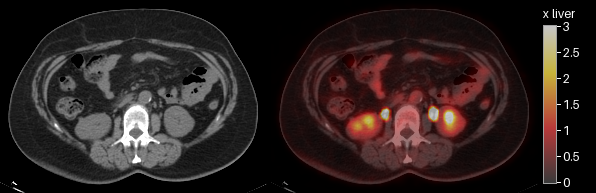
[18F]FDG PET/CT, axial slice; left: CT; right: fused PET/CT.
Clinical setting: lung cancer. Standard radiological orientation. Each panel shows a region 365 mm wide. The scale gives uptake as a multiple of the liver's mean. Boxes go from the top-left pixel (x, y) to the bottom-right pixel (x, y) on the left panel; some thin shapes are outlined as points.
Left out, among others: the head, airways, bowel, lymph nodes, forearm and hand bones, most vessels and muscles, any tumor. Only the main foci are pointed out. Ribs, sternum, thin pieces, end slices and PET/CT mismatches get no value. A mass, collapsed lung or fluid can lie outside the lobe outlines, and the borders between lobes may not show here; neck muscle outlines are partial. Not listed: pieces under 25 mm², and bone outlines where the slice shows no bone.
Abdominal level.
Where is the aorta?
At (138, 90) to (151, 103).
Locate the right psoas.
At (114, 118) to (120, 137).
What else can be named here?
Left psoas: (151, 115) to (158, 132)
Right kidney: (75, 113) to (110, 139); mean uptake 1.4 times the liver's
Inferior vena cava: (121, 98) to (130, 105)
Left kidney: (164, 106) to (193, 136); mean uptake 1.7 times the liver's
Right rib: (54, 124) to (60, 130)
Vertebrae (parts of two levels): (113, 106) to (158, 145) and (133, 156) to (139, 162); mean uptake 0.7 times the liver's
Right deep back muscles: (93, 146) to (132, 167); mean uptake 0.3 times the liver's
Left deep back muscles: (140, 143) to (177, 166); mean uptake 0.3 times the liver's
Increased uptake in or close to the left kidney lies at (158, 107) to (167, 120) and (173, 111) to (183, 125); highest among them: peak above 3 times the liver's mean, the top of the scale. Increased uptake in or close to the right kidney lies at (94, 117) to (100, 124) and (110, 109) to (117, 119); brightest of these: peak above 3 times the liver's mean, the top of the scale.